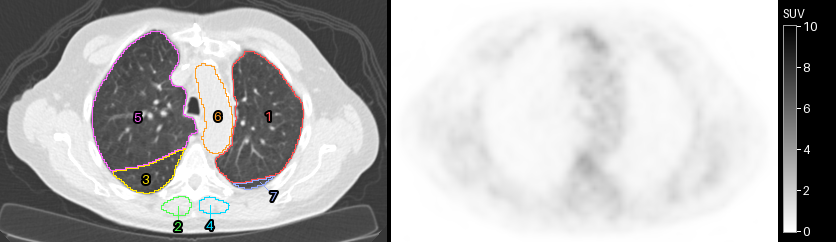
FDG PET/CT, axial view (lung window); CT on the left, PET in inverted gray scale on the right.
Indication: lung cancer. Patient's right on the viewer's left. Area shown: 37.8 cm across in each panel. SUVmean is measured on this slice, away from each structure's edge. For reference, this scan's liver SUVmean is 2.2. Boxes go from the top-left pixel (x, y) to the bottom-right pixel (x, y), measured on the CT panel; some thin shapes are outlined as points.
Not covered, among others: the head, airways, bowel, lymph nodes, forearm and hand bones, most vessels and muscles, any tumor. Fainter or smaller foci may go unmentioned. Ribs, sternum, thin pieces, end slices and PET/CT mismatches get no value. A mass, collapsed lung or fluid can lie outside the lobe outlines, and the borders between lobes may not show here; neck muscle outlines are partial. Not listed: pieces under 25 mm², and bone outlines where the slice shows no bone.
Thoracic level.
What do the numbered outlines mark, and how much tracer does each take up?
1: upper lobe of the left lung, mean SUV 0.3, well below the liver
2: right paraspinal muscles, mean SUV 1.4
3: lower lobe of the right lung, mean SUV 0.3, well below the liver
4: left paraspinal muscles, mean SUV 1.3
5: upper lobe of the right lung, mean SUV 0.3, well below the liver
6: aorta, mean SUV 1.6, below the liver
7: lower lobe of the left lung
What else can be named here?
Left scapula: outline (323, 145) (333, 145) (335, 149) (325, 152) (321, 156) (317, 170) (291, 189) (288, 200) (279, 199) (284, 192) (317, 166) (319, 151)
Right scapula: outline (57, 133) (68, 135) (72, 157) (87, 175) (107, 189) (106, 192) (95, 191) (94, 183) (70, 159) (68, 145) (63, 140) (54, 138)
Vertebrae (parts of two levels): (180, 146) to (209, 174) and (163, 174) to (226, 199); mean SUV 2.6
Right ribs: (110, 31) to (143, 64) and (84, 96) to (91, 119) and (89, 142) to (101, 167) and (171, 169) to (180, 183) and (110, 185) to (137, 198)
Left ribs: (263, 50) to (291, 82) and (303, 96) to (311, 115) and (300, 126) to (309, 149) and (272, 163) to (295, 189) and (209, 171) to (231, 194)
Focal uptake in the chest, near the midline, at (196, 34) to (210, 48): SUV up to 3.1 here.